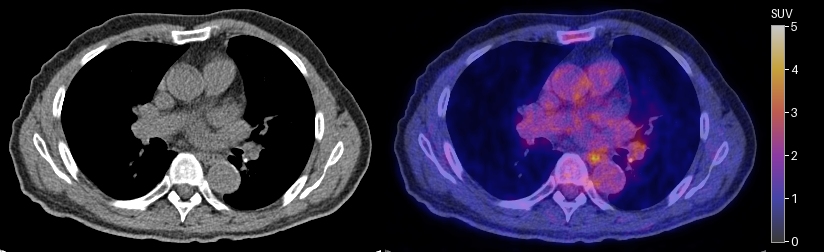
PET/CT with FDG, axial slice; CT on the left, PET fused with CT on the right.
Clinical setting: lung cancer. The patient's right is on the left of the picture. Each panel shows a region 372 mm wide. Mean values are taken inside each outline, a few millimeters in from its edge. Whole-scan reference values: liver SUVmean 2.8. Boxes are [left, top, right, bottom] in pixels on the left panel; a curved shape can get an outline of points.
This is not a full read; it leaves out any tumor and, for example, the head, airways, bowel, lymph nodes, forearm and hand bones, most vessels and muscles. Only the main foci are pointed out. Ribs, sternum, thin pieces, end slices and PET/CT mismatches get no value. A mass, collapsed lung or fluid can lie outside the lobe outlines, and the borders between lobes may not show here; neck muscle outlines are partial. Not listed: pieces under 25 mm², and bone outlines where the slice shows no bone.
The slice passes through the chest.
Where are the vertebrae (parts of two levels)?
At [170, 154, 203, 187] and [170, 192, 178, 198] and [191, 194, 199, 201] and [168, 197, 199, 219].
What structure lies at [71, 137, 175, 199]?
Right lower lobe, SUVmean 0.7, well below the liver.
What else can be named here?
Main pulmonary artery: [204, 60, 233, 94]; SUVmean 2.0, below the liver
Pulmonary artery: [137, 114, 179, 137] and [248, 148, 258, 159]; SUVmean 2.0, below the liver
Right middle lobe: [100, 117, 135, 137]
Left upper lobe: [228, 35, 313, 156]; SUVmean 0.8, well below the liver
Aorta: [167, 65, 201, 99] and [208, 160, 239, 193]; SUVmean 2.1, below the liver
Left deep back muscles: [188, 206, 224, 230]; SUVmean 0.9
Right upper lobe: [62, 42, 187, 145]; SUVmean 0.5, well below the liver
Left scapula: outline 339,142 343,146 339,158 326,168 318,185 301,197 302,192 312,186 323,174 328,159
Right scapula: outline 35,134 42,139 53,163 69,181 60,177 39,152 33,140
Left lower lobe: [224, 148, 307, 208]; SUVmean 0.8, well below the liver
Left atrium: [191, 125, 204, 137]
Right ribs: [80, 46, 104, 65] and [53, 89, 64, 116] and [59, 143, 76, 179] and outline 165,177 168,179 168,190 143,208 116,204 149,194
Left ribs: [281, 48, 306, 74] and [316, 114, 323, 141] and [284, 177, 306, 205] and [201, 181, 230, 213]
Right deep back muscles: [144, 203, 178, 227]; SUVmean 1.1
Sternum: [172, 28, 209, 43]